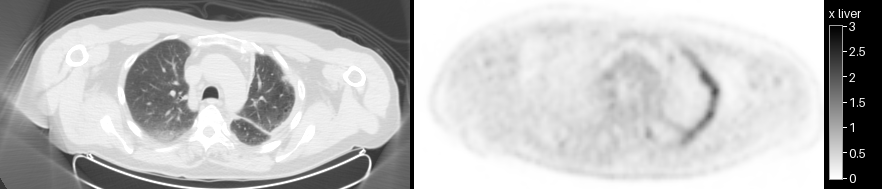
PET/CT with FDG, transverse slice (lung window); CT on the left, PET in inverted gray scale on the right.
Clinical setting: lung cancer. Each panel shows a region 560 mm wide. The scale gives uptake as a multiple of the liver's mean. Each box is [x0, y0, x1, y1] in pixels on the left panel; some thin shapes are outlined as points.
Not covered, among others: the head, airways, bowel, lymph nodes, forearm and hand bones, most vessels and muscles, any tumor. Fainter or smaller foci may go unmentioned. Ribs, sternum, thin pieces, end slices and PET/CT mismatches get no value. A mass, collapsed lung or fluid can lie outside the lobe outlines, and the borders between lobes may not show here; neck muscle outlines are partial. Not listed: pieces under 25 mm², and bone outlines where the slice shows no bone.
Chest.
| Structure | Location | Uptake |
|---|---|---|
| left lower lobe | [230, 118, 270, 146] | mean uptake 0.4 times the liver's |
| left upper lobe | [238, 53, 295, 132] | mean uptake 0.3 times the liver's |
| right upper lobe | [125, 39, 197, 141] | mean uptake 0.3 times the liver's |
| aorta | [203, 54, 245, 113] | mean uptake 0.7 times the liver's |
| left deep back muscles | [209, 143, 234, 160] | mean uptake 0.4 times the liver's |
| right deep back muscles | [179, 142, 202, 160] | mean uptake 0.6 times the liver's |
| left humerus | [344, 66, 364, 85] | mean uptake 0.3 times the liver's |
| right humerus | [66, 45, 87, 65] | mean uptake 0.4 times the liver's |
| left scapula | outline 311,125 314,127 311,137 293,151 288,159 287,167 278,167 277,157 290,152 | - |
| right scapula | outline 106,115 109,117 114,129 131,149 130,153 117,138 103,128 101,120 | - |
| sternum | [198, 34, 244, 50] | - |
| vertebrae (parts of two levels) | [200, 106, 222, 120] and [189, 118, 231, 149] | - |
| right ribs | [164, 36, 176, 39] and [125, 54, 136, 68] and [118, 88, 124, 104] and [193, 121, 196, 127] and [128, 122, 140, 136] and [157, 147, 172, 151] | - |
| left ribs | [273, 52, 287, 68] and [298, 82, 304, 99] and [291, 112, 300, 128] and [222, 124, 229, 136] and [259, 141, 279, 152] | - |
There is a focus of increased uptake in the chest, left of the midline, next to a left rib and the left upper lobe (peak uptake 1.9 times the liver's mean), at [285, 109, 298, 126]. A focus of increased uptake lies in the chest, left of the midline, next to the left upper lobe and a left rib, at [287, 70, 300, 99]; peak uptake 1.8 times the liver's mean.